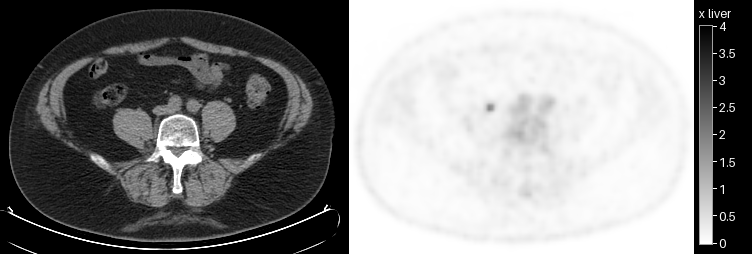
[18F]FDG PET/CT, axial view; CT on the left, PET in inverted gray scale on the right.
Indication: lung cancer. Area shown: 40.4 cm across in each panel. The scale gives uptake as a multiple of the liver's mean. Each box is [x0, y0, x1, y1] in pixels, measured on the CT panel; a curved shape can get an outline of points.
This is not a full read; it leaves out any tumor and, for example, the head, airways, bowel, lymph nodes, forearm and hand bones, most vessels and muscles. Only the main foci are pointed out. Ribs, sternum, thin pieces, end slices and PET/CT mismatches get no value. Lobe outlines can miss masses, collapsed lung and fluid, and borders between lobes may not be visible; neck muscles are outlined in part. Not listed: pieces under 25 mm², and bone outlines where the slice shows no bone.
Abdomen.
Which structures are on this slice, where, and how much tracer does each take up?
Outlined structures:
Left common iliac artery: [187, 99, 199, 112]
Right common iliac artery: [168, 96, 181, 108]
Left common iliac vein: [168, 108, 178, 112]
Right common iliac vein: [154, 106, 167, 115]
Left paraspinal muscles: [184, 163, 230, 205]; about 0.3 x liver
Right paraspinal muscles: [123, 165, 170, 204]; about 0.3 x liver
Left psoas muscle: [202, 102, 233, 140]; about 0.2 x liver
Right psoas muscle: [114, 110, 152, 147]; about 0.3 x liver
Right iliac bone: [92, 156, 104, 164]
Vertebra: [148, 115, 201, 192]; about 0.8 x liver